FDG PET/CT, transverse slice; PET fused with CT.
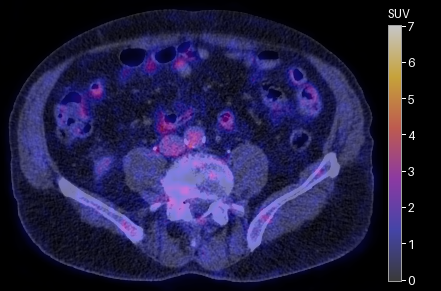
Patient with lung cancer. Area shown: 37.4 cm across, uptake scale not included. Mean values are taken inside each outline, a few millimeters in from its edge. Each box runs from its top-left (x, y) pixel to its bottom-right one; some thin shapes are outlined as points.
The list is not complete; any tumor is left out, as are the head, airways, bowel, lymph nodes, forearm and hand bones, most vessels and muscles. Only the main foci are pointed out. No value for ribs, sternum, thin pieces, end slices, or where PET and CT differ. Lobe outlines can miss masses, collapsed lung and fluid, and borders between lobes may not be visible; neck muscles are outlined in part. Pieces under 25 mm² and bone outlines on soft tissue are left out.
Lower abdomen, at the iliac crests.
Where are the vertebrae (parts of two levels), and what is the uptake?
At (165, 153) to (232, 194) and outline (171, 193) (193, 194) (182, 198) (181, 202) (187, 204) (187, 208) (180, 206) (173, 213) (172, 219) (168, 219) (167, 206) (164, 203) (153, 211) (150, 209) (154, 203) (167, 203) and (203, 200) to (242, 223) and (174, 209) to (189, 219) and (213, 213) to (221, 223); mean SUV 1.6.
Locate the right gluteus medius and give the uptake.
Outline (71, 201) (95, 210) (115, 224) (121, 234) (111, 236) (109, 232) (83, 222) (68, 206); mean SUV 1.0.
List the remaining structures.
Left iliac bone: outline (328, 152) (335, 153) (338, 172) (332, 177) (328, 175) (309, 191) (277, 209) (262, 230) (258, 245) (251, 251) (247, 240) (251, 221) (268, 204) (301, 186); mean SUV 1.4
Left psoas muscle: (230, 144) to (266, 194); mean SUV 1.0
IVC: (159, 135) to (184, 154); mean SUV 2.2
Right iliac bone: outline (59, 176) (127, 216) (141, 227) (142, 239) (134, 243) (101, 212) (63, 194) (57, 183); mean SUV 1.5
Right psoas muscle: (123, 149) to (162, 195); mean SUV 1.0
Aorta: (183, 126) to (204, 146); mean SUV 2.6
Right kidney: (97, 158) to (109, 169)
Right paraspinal muscles: (147, 223) to (189, 265); mean SUV 0.8
Left gluteus medius: (265, 180) to (333, 240); mean SUV 0.8
Left paraspinal muscles: (200, 229) to (242, 268); mean SUV 1.0